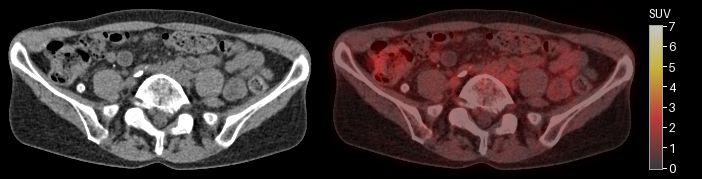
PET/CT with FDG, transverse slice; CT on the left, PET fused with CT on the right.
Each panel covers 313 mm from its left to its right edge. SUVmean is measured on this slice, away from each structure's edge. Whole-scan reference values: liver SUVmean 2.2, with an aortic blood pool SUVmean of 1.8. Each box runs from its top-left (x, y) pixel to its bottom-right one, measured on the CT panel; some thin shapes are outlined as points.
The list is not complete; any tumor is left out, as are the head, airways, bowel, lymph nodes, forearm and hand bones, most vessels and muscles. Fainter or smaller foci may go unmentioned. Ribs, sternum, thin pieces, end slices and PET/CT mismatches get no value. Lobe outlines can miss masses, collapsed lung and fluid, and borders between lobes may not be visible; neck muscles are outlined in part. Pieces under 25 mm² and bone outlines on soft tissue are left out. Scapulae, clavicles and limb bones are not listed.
Lower abdomen, at the iliac crests.
| Structure | Location | Uptake |
|---|---|---|
| left iliac artery | (182, 70) to (193, 78) | - |
| right iliac artery | (131, 65) to (146, 75) | - |
| left iliac vein | (156, 62) to (190, 86) | - |
| right iliac vein | (125, 76) to (135, 86) | - |
| left deep back muscles | (167, 135) to (213, 160) | SUVmean 0.8 |
| right deep back muscles | (107, 126) to (152, 158) | SUVmean 0.7 |
| left gluteus medius | outline (290, 87) (297, 87) (297, 91) (281, 111) (255, 128) (242, 131) (251, 116) | SUVmean 0.7 |
| right gluteus medius | outline (24, 76) (29, 76) (69, 104) (80, 118) (83, 129) (77, 129) (37, 97) | SUVmean 0.7 |
| left psoas | (194, 69) to (221, 100) | SUVmean 1.0 |
| left iliacus | (228, 96) to (257, 112) | - |
| right psoas | (93, 70) to (123, 98) | SUVmean 1.1 |
| right iliacus | (47, 78) to (90, 103) | - |
| left hip bone | outline (300, 54) (308, 61) (307, 77) (255, 111) (237, 130) (230, 145) (225, 148) (218, 145) (215, 138) (222, 133) (226, 120) (253, 106) (284, 83) | SUVmean 0.8 |
| right hip bone | outline (16, 41) (24, 46) (30, 65) (46, 83) (93, 110) (99, 125) (107, 130) (107, 136) (101, 142) (88, 139) (79, 114) (67, 100) (11, 62) (11, 48) | SUVmean 0.9 |
| sacrum | (103, 104) to (118, 117) and (203, 112) to (216, 125) and (128, 109) to (139, 114) and (183, 115) to (191, 120) | - |
| vertebra | (136, 75) to (187, 111) and outline (134, 117) (142, 117) (157, 132) (161, 132) (162, 148) (159, 154) (155, 152) (157, 138) (144, 129) (136, 128) (129, 123) and (172, 123) to (188, 134) | SUVmean 1.1 |